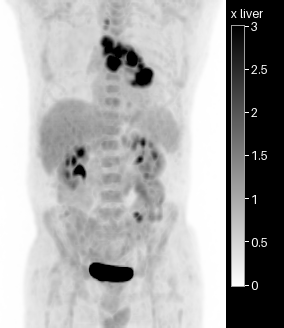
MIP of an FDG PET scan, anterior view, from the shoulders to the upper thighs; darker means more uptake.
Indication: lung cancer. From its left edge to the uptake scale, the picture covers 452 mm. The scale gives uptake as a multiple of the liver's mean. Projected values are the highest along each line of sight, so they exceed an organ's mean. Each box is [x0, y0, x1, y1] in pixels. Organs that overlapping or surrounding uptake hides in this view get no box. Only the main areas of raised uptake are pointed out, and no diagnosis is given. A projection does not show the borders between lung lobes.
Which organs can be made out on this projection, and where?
[{"structure": "liver", "location": "[39, 97, 136, 178]", "uptake": "projected value about 1.1 x the liver's mean"}, {"structure": "spleen", "location": "[130, 104, 179, 153]", "uptake": "projected value about 0.9 x the liver's mean"}, {"structure": "left kidney", "location": "[126, 132, 165, 185]", "uptake": "peak uptake 2.9 times the liver's mean"}, {"structure": "right kidney", "location": "[54, 139, 91, 193]", "uptake": "peak above 3 times the liver's mean, the top of the scale"}, {"structure": "urinary bladder", "location": "[87, 262, 134, 283]", "uptake": "peak above 3 times the liver's mean, the top of the scale"}]
Increased uptake in the chest, near the midline covers [99, 34, 138, 73] (peak above 3 times the liver's mean, the top of the scale). A focus of increased uptake lies in the chest, near the midline, at [103, 19, 109, 25]; peak uptake 1.9 times the liver's mean.